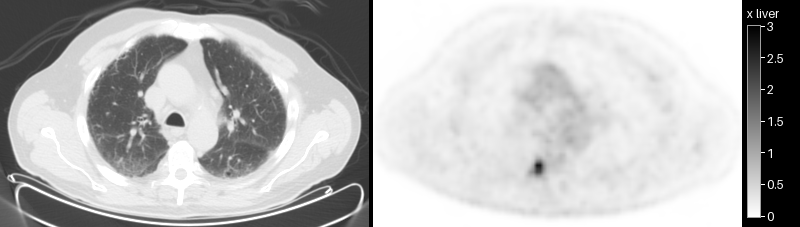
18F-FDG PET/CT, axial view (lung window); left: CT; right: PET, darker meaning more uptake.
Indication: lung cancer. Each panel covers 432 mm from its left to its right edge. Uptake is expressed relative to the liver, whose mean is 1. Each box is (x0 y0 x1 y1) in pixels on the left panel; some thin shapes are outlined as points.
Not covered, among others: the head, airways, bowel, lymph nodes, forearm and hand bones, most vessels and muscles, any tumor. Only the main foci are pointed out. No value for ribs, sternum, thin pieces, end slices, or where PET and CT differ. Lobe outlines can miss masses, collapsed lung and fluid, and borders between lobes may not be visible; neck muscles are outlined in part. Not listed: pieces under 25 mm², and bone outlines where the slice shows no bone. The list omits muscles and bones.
Thoracic level.
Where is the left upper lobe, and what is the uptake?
At (199 39 285 152); mean uptake 0.2 times the liver's.
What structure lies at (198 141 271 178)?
Left lower lobe, mean uptake 0.3 times the liver's.
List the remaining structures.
Right lower lobe: (144 167 156 176)
Aorta: (158 64 195 103) and (187 108 218 150); mean uptake 0.7 times the liver's
Right upper lobe: (87 35 187 177); mean uptake 0.3 times the liver's
Focal uptake in the chest, right of the midline, next to the spine and the right upper lobe, at (160 160 169 174): peak uptake 2.7 times the liver's mean. At the edge of a vertebra, degenerative change or muscle can take up FDG; infection, inflammation or a tumor can look the same.